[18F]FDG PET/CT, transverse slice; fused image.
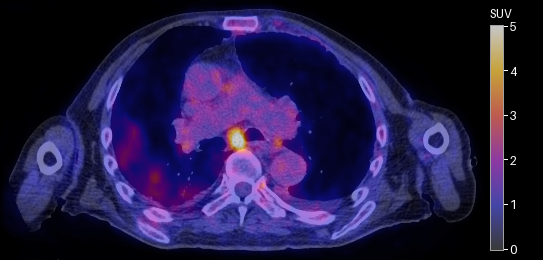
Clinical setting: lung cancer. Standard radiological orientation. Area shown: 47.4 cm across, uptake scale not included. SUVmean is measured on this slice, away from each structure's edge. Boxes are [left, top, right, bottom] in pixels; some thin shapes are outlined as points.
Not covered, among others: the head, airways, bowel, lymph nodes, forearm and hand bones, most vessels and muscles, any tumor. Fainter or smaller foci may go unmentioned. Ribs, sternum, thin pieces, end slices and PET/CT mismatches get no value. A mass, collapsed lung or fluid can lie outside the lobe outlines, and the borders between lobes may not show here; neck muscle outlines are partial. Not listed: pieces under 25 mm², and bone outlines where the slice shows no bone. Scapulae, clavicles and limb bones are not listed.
The slice passes through the chest.
Anatomy and uptake:
Left lower lobe: [285, 139, 369, 209]; SUVmean 0.6
Right lower lobe: [119, 151, 229, 206]; SUVmean 1.1
Left upper lobe: [236, 33, 375, 158]; SUVmean 0.5
Right upper lobe: [111, 27, 227, 155]; SUVmean 0.5
Aorta: [185, 62, 222, 99] and [270, 150, 306, 186]; SUVmean 1.7
Pulmonary artery: [182, 76, 295, 139]; SUVmean 1.6
Left deep back muscles: [247, 207, 282, 232]; SUVmean 1.1
Right deep back muscles: [194, 207, 236, 229]; SUVmean 1.0
Sternum: [223, 17, 258, 30]
Vertebrae (parts of two levels): [231, 150, 261, 172] and outline 228,160 230,172 252,180 261,198 275,207 278,215 270,215 253,198 245,201 253,184 244,179 233,185 238,201 230,201 210,215 203,212 208,204 230,190 and [239, 205, 246, 221]
Right ribs: [106, 80, 121, 109] and [102, 128, 112, 149] and [105, 156, 116, 175] and [214, 181, 225, 195] and [117, 182, 133, 203] and [145, 208, 172, 221]
Left ribs: [359, 77, 373, 101] and [377, 127, 386, 146] and [370, 157, 381, 175] and outline 263,177 265,185 286,204 308,212 324,211 333,216 332,220 310,223 297,220 290,212 281,216 277,206 259,189 and [351, 188, 367, 206]
A focus of increased uptake lies in the chest, near the midline, next to the spine, at [229, 129, 245, 150]; peak above SUV 5, the top of the scale.